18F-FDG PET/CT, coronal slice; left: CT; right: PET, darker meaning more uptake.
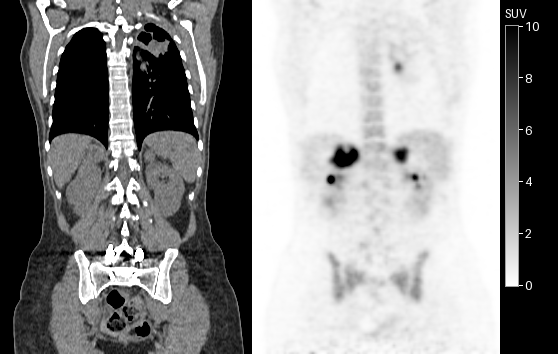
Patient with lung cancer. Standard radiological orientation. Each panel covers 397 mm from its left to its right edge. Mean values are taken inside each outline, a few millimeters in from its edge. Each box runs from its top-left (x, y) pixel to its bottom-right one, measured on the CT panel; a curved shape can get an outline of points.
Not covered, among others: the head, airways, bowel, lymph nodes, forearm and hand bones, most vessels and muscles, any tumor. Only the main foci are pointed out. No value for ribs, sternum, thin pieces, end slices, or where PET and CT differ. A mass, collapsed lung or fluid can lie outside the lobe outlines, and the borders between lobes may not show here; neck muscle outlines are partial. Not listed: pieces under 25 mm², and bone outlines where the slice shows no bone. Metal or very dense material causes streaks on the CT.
The plane lies in the back part of the trunk.
[{"structure": "left kidney", "location": "(146, 163) to (183, 214)", "uptake": "SUVmean 2.3"}, {"structure": "right kidney", "location": "(66, 165) to (100, 213)", "uptake": "SUVmean 3.7"}, {"structure": "liver", "location": "(50, 133) to (98, 186)"}, {"structure": "left lower lobe", "location": "(132, 47) to (197, 149)", "uptake": "SUVmean 0.6 outside the focus"}, {"structure": "right lower lobe", "location": "(49, 52) to (107, 147)", "uptake": "SUVmean 0.4"}, {"structure": "left upper lobe", "location": "outline (146, 24) (153, 24) (170, 37) (178, 51) (180, 63) (158, 55) (159, 52) (163, 54) (163, 51) (166, 51) (168, 40) (156, 42) (155, 44) (152, 38) (146, 46) (138, 40) (137, 37) (144, 31) and (136, 47) to (140, 48)", "uptake": "SUVmean 0.8"}, {"structure": "right upper lobe", "location": "(60, 28) to (104, 65)", "uptake": "SUVmean 0.4"}, {"structure": "spleen", "location": "(144, 131) to (198, 183)", "uptake": "SUVmean 2.0"}, {"structure": "left deep back muscles", "location": "(130, 206) to (157, 246) and (121, 0) to (138, 21)", "uptake": "SUVmean 0.8"}, {"structure": "right deep back muscles", "location": "(88, 204) to (119, 250) and (99, 0) to (115, 23)", "uptake": "SUVmean 0.8"}, {"structure": "left gluteus maximus", "location": "(153, 287) to (207, 353)", "uptake": "SUVmean 0.7"}, {"structure": "right gluteus maximus", "location": "(51, 283) to (100, 353)", "uptake": "SUVmean 0.6"}, {"structure": "left gluteus medius", "location": "(171, 255) to (188, 301)", "uptake": "SUVmean 0.5"}, {"structure": "right gluteus medius", "location": "(63, 255) to (78, 301)", "uptake": "SUVmean 0.6"}, {"structure": "left hip bone", "location": "(154, 249) to (176, 302)", "uptake": "SUVmean 3.2"}, {"structure": "right hip bone", "location": "(74, 249) to (93, 304)", "uptake": "SUVmean 3.4"}, {"structure": "sacrum", "location": "(90, 262) to (157, 297)", "uptake": "SUVmean 2.6"}, {"structure": "left clavicle", "location": "(168, 0) to (181, 8)"}, {"structure": "right clavicle", "location": "(54, 0) to (64, 6)"}, {"structure": "left scapula", "location": "outline (185, 17) (190, 19) (195, 50) (203, 69) (205, 98) (202, 104) (200, 102) (200, 77) (192, 39) (189, 32) (182, 25) (175, 23)", "uptake": "SUVmean 1.0"}, {"structure": "right scapula", "location": "outline (37, 0) (48, 0) (48, 5) (45, 7) (44, 12) (48, 23) (54, 30) (64, 26) (62, 31) (53, 35) (50, 39) (45, 64) (44, 96) (43, 67) (49, 34) (40, 9) (37, 6)", "uptake": "SUVmean 0.9"}, {"structure": "vertebrae (parts of 17 levels)", "location": "(116, 0) to (118, 3) and (116, 7) to (120, 14) and (137, 13) to (139, 16) and (115, 17) to (126, 23) and (102, 22) to (117, 35) and (122, 26) to (132, 33) and (109, 34) to (114, 46) and (121, 39) to (126, 51) and (108, 52) to (125, 65) and (109, 67) to (127, 80) and (109, 81) to (129, 93) and (110, 94) to (129, 108) and (109, 107) to (131, 123) and (109, 124) to (132, 139) and (110, 140) to (133, 156) and (111, 159) to (117, 169) and (129, 159) to (134, 168) and (104, 178) to (123, 203) and (126, 178) to (139, 203) and (112, 195) to (115, 203) and (133, 195) to (138, 205) and (120, 204) to (129, 216) and (135, 215) to (137, 218) and (121, 221) to (128, 235) and (115, 240) to (131, 256)", "uptake": "SUVmean 2.3"}, {"structure": "right ribs", "location": "outline (89, 22) (100, 22) (101, 29) (88, 25) (87, 27) (81, 27) (80, 29) (78, 29) (74, 33) (71, 33) (68, 36) (69, 32) (73, 28) (80, 28) (81, 26) (88, 24) and (104, 36) to (108, 40) and (57, 47) to (63, 55) and (106, 49) to (109, 55) and (53, 66) to (57, 74) and (51, 81) to (54, 89) and (50, 96) to (53, 104) and (49, 116) to (51, 126) and (45, 140) to (48, 149) and (48, 167) to (51, 175) and (55, 191) to (59, 198)"}, {"structure": "left ribs", "location": "(135, 22) to (140, 29) and (174, 36) to (178, 42) and (127, 37) to (131, 44) and (127, 49) to (129, 55) and (180, 51) to (185, 59) and (185, 69) to (189, 78) and (188, 84) to (192, 93) and (191, 101) to (193, 108) and (193, 116) to (196, 126) and (198, 140) to (201, 149) and (135, 163) to (139, 169) and (197, 167) to (200, 175) and (189, 193) to (192, 198)"}]
On PET there is increased uptake at (154, 172) to (167, 188), in or next to the left kidney (peak above SUV 10, the top of the scale). Increased uptake in or close to the right kidney lies at (74, 174) to (90, 186); peak above SUV 10, the top of the scale.
Focal uptake at the edge of the left lower lobe, at (141, 62) to (151, 74): peak SUV 6.3 in this picture.
There is increased uptake at (77, 144) to (107, 169) and (140, 146) to (156, 164) (brightest of these: peak above SUV 10, the top of the scale).